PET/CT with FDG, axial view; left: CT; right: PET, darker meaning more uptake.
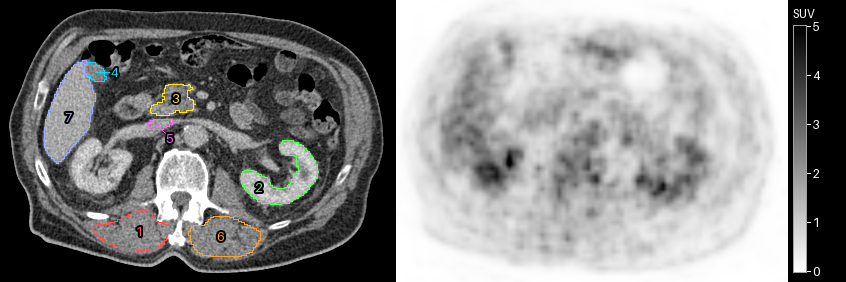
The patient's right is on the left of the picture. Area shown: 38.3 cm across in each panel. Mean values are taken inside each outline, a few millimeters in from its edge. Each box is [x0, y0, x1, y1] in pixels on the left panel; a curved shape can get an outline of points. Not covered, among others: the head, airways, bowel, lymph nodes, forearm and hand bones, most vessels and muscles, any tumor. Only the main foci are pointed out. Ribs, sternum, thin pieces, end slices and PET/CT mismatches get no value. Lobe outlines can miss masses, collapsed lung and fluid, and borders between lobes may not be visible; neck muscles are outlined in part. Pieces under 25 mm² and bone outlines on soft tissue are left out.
Abdominal level.
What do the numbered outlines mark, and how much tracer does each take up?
1: right deep back muscles, SUVmean about 1.1
2: left kidney, SUVmean about 2.6
3: pancreas, SUVmean about 1.5
4: gallbladder
5: inferior vena cava
6: left deep back muscles, SUVmean about 0.9
7: liver, SUVmean about 2.3
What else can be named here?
Right kidney: [70, 137, 132, 193]; SUVmean about 2.8
Aorta: [184, 125, 207, 147]; SUVmean about 2.6
Left psoas: [213, 168, 238, 204]; SUVmean about 1.5
Right psoas: [134, 167, 152, 196]; SUVmean about 1.5
Vertebrae (parts of two levels): [150, 150, 226, 223] and [167, 208, 176, 218] and [185, 210, 192, 220] and [170, 224, 184, 244]; SUVmean about 2.5
Right ribs: [34, 88, 46, 106] and [36, 159, 49, 184] and [87, 213, 107, 218]
Left ribs: [338, 165, 350, 181] and [270, 221, 289, 227]
On PET there is increased uptake at [263, 183, 268, 190], in or next to the left kidney (peak SUV 4.7 in this picture). On PET there is increased uptake at [91, 166, 103, 179] and [110, 152, 116, 167], in or next to the right kidney (highest among them: peak over SUV 5, where the scale ends).